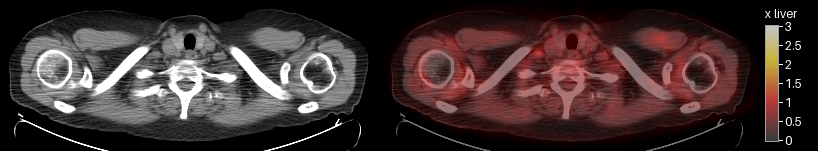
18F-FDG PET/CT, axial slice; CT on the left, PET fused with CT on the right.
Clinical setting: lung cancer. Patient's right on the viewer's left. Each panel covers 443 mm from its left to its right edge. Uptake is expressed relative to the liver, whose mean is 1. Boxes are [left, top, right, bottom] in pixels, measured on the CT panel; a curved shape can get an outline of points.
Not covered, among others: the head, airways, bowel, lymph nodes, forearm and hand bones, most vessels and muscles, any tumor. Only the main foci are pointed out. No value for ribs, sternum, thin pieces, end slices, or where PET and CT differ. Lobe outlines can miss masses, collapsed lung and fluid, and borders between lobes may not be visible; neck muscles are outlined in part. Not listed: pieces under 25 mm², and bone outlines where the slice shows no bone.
Lower neck and top of the chest.
Anatomy and uptake:
Left thyroid lobe: [196, 33, 204, 48]
Right thyroid lobe: [173, 34, 183, 50]
Left deep back muscles: [190, 94, 211, 113]; mean uptake 0.5 times the liver's
Right deep back muscles: [158, 93, 179, 112]; mean uptake 0.5 times the liver's
Left clavicle: outline 233,49 241,52 270,81 283,87 293,87 296,92 290,91 287,96 279,97 266,90 237,59
Right clavicle: outline 141,48 145,49 144,53 111,85 98,92 91,89 103,82 133,52
Left humerus: [300, 54, 335, 92]; mean uptake 0.2 times the liver's
Right humerus: [37, 49, 72, 88]; mean uptake 0.3 times the liver's
Left scapula: [300, 101, 317, 111] and [281, 64, 288, 86]
Right scapula: [67, 68, 92, 89] and [54, 101, 72, 111]
Vertebrae (parts of three levels): [180, 60, 194, 64] and outline 179,65 197,68 203,84 189,99 185,118 180,117 181,99 169,85 173,83 187,92 196,83 188,77 175,81 171,79 174,68 and [158, 89, 167, 96] and [207, 93, 211, 98]
Right ribs: [136, 70, 151, 78] and [136, 85, 160, 96]
Left ribs: [202, 71, 235, 82] and [214, 92, 221, 96]